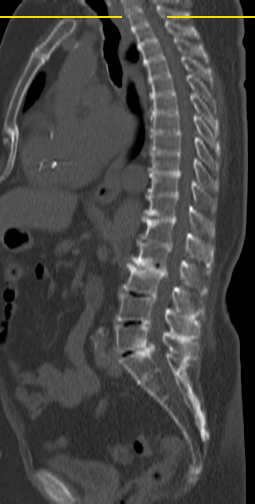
The yellow line on this side view shows where the following axial slice lies.
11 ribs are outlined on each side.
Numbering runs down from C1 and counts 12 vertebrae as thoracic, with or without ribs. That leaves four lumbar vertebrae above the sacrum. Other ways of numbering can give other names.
The slice is at T1.
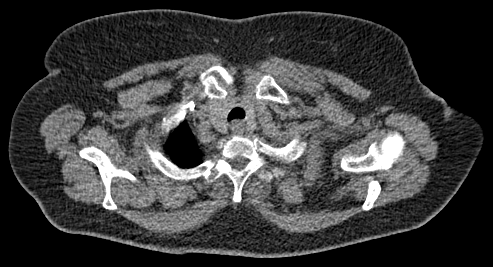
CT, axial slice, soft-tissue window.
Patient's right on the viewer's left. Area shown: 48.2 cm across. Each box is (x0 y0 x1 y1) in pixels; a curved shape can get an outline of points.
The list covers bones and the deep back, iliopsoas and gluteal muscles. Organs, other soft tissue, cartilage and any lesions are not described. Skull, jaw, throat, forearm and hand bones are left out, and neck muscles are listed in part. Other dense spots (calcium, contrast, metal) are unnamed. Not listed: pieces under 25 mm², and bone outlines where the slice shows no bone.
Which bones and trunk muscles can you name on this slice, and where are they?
The T1 vertebra is at (221 138 265 201). Part of T2 at (206 161 226 181) and (261 173 271 178). Left 1st rib at (258 142 304 159). Right 1st rib at (163 106 184 132). Right 2nd rib at outline 149,149 152,153 161,154 180,170 192,170 217,157 206,175 182,179 166,175 151,158. The sternum is at (206 66 233 84). The left clavicle is at (256 76 288 102). Right clavicle at (202 76 225 97). Left humerus: (380 134 403 161). The left scapula is at outline 376,142 393,162 388,168 372,174 380,190 372,205 364,209 368,187 366,175 348,171 341,164 345,157 365,155. The right scapula is at outline 89,147 103,152 116,168 134,178 115,178 111,182 114,209 103,205 106,188 98,167 80,156 81,150. The left deep back muscles are at (245 177 270 202). Right deep back muscles: (203 177 232 202).